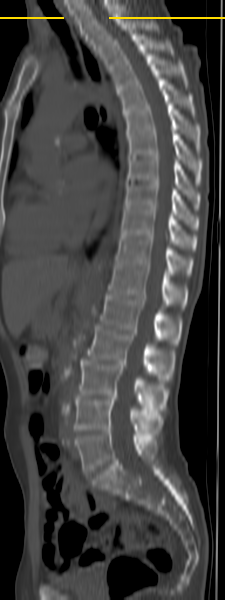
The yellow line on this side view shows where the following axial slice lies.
The line crosses the T1 vertebral body.
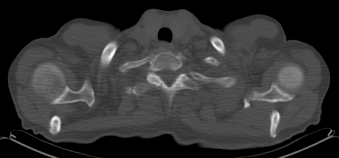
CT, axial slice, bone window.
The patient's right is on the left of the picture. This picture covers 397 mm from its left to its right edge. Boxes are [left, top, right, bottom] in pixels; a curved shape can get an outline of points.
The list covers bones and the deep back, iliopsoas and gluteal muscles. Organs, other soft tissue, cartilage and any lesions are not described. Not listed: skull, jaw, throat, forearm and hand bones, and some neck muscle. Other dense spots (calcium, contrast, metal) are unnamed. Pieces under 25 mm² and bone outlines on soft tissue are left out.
[{"structure": "T1 vertebra", "location": "[149, 52, 181, 70] and [155, 83, 171, 101]"}, {"structure": "part of T2", "location": "[133, 74, 198, 96]"}, {"structure": "left 1st rib", "location": "[204, 56, 220, 65]"}, {"structure": "left 2nd rib", "location": "[189, 71, 234, 86]"}, {"structure": "right 1st rib", "location": "[119, 57, 148, 71]"}, {"structure": "right 2nd rib", "location": "[126, 86, 133, 88]"}, {"structure": "left clavicle", "location": "[210, 36, 224, 53]"}, {"structure": "right clavicle", "location": "[101, 41, 116, 65]"}, {"structure": "left humerus", "location": "[275, 65, 303, 93]"}, {"structure": "right humerus", "location": "[32, 63, 66, 100]"}, {"structure": "left scapula", "location": "outline 273,82 294,94 291,99 273,105 279,114 273,137 269,130 271,107 255,100 249,102 249,107 244,106 245,98 249,94 253,91 266,91"}, {"structure": "right scapula", "location": "[49, 82, 94, 106] and [50, 115, 60, 134]"}, {"structure": "left deep back muscles", "location": "[175, 91, 199, 118]"}, {"structure": "right deep back muscles", "location": "[138, 90, 164, 115]"}]